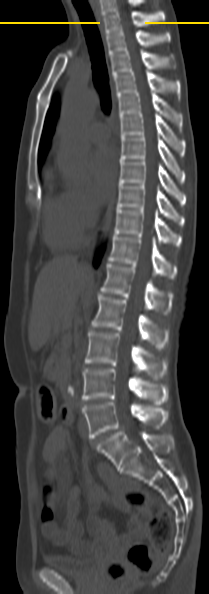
The yellow line on this side view shows where the following axial slice lies.
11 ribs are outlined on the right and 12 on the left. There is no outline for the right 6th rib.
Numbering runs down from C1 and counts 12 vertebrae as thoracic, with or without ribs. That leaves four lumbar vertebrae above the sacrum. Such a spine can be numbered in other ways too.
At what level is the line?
The line crosses the T1 vertebral body.
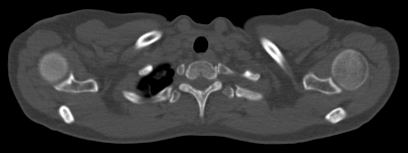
Axial CT, bone window.
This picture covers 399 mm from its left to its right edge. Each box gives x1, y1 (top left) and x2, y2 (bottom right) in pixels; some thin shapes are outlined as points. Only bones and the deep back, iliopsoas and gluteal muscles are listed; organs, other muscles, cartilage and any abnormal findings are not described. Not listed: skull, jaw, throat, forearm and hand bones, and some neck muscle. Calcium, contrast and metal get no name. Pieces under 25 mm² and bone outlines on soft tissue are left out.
| Structure | Location |
|---|---|
| T1 vertebra | outline 198,60 215,66 215,79 221,83 220,88 207,96 203,118 199,116 196,97 181,90 181,86 190,85 203,91 216,81 204,76 193,79 185,76 188,65 |
| part of T2 | x1=170 y1=89 x2=180 y2=102 and x1=224 y1=86 x2=233 y2=96 |
| left clavicle | outline 261,37 269,40 278,49 284,59 285,68 264,48 260,42 |
| right clavicle | x1=134 y1=30 x2=161 y2=49 |
| left humerus | x1=330 y1=49 x2=368 y2=90 |
| right humerus | x1=38 y1=51 x2=70 y2=84 |
| left scapula | x1=303 y1=71 x2=344 y2=94 and x1=325 y1=107 x2=346 y2=123 |
| right scapula | x1=52 y1=69 x2=97 y2=94 and x1=58 y1=104 x2=73 y2=123 |
| left deep back muscles | x1=207 y1=94 x2=233 y2=119 |
| right deep back muscles | x1=168 y1=96 x2=197 y2=119 |
| right ribs | x1=139 y1=65 x2=152 y2=75 and x1=177 y1=65 x2=183 y2=73 and x1=153 y1=87 x2=172 y2=101 and x1=124 y1=91 x2=141 y2=102 |
| left ribs | x1=219 y1=64 x2=232 y2=73 and x1=242 y1=71 x2=260 y2=81 and x1=233 y1=86 x2=261 y2=99 |